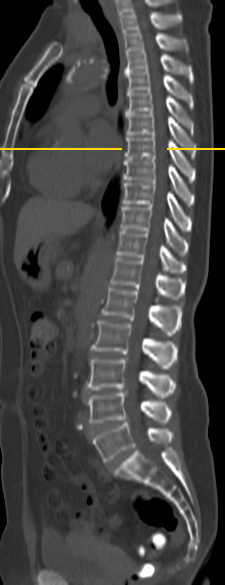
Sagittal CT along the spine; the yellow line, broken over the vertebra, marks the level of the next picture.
The line crosses the T7 vertebral body.
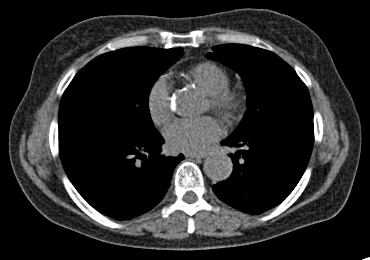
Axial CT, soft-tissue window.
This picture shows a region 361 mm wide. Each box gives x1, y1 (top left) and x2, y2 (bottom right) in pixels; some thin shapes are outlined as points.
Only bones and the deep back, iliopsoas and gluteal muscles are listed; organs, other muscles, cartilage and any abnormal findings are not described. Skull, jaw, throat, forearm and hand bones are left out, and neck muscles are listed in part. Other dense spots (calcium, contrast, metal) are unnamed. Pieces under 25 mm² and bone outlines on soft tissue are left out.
Part of T6: x1=187 y1=218 x2=193 y2=231. The T7 vertebra is at outline 184,163 194,164 199,169 203,184 200,199 217,207 217,212 200,208 189,214 177,208 163,216 164,207 178,199 175,175. Sternum at x1=167 y1=33 x2=197 y2=47. Left deep back muscles at x1=197 y1=212 x2=236 y2=231. Right deep back muscles: x1=147 y1=212 x2=186 y2=234. The right ribs are at x1=57 y1=70 x2=74 y2=95 and x1=50 y1=123 x2=57 y2=157 and outline 64,180 68,180 92,209 120,226 107,226 89,216 72,199. The left ribs are at x1=254 y1=39 x2=271 y2=49 and x1=295 y1=67 x2=310 y2=86 and x1=314 y1=113 x2=322 y2=142 and outline 307,170 310,170 308,179 296,199 276,216 261,219 276,210 294,191.